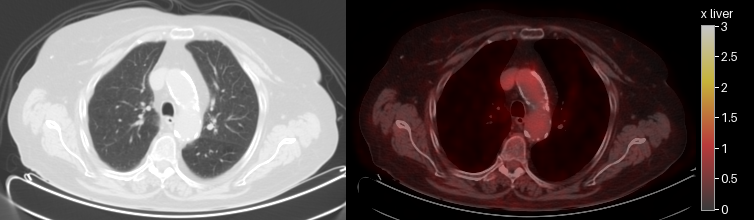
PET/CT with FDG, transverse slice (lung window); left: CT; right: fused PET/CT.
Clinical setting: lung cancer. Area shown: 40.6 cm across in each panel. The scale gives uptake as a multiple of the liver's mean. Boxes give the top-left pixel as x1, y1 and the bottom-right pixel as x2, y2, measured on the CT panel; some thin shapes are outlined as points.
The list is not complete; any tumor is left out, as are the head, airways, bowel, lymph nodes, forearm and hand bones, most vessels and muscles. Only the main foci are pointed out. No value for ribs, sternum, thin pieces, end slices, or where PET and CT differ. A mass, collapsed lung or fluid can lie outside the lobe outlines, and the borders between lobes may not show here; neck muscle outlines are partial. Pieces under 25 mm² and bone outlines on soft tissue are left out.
Chest.
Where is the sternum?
At x1=170 y1=28 x2=193 y2=39.
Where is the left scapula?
Outline 285,138 293,138 294,140 290,143 283,143 269,161 254,169 245,178 245,182 241,184 239,181 254,167 268,160 275,153 280,142.
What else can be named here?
Lower lobe of the right lung: x1=103 y1=146 x2=148 y2=171
Left paraspinal muscles: x1=166 y1=177 x2=188 y2=193; about 0.4 x liver
Right scapula: outline 48,120 54,121 59,126 64,144 81,159 87,170 92,174 87,175 85,173 85,168 80,160 63,145 59,132 55,128 47,125 46,122
Upper lobe of the left lung: x1=185 y1=41 x2=259 y2=146; about 0.2 x liver
Right ribs: x1=79 y1=101 x2=85 y2=119 and x1=81 y1=131 x2=88 y2=152 and outline 149,157 149,165 134,178 126,180 105,174 106,171 119,173 135,171
Vertebrae (parts of two levels): x1=151 y1=136 x2=175 y2=162 and x1=150 y1=166 x2=156 y2=170 and x1=149 y1=169 x2=173 y2=181 and x1=134 y1=174 x2=144 y2=180; about 0.5 x liver
Lower lobe of the left lung: x1=181 y1=137 x2=247 y2=179; about 0.2 x liver
Aorta: x1=166 y1=69 x2=200 y2=139; about 0.7 x liver
Upper lobe of the right lung: x1=88 y1=41 x2=165 y2=160; about 0.2 x liver
Left ribs: x1=245 y1=68 x2=258 y2=83 and x1=259 y1=95 x2=265 y2=111 and x1=241 y1=132 x2=260 y2=167 and x1=175 y1=165 x2=190 y2=182
Right paraspinal muscles: x1=134 y1=175 x2=158 y2=190; about 0.3 x liver